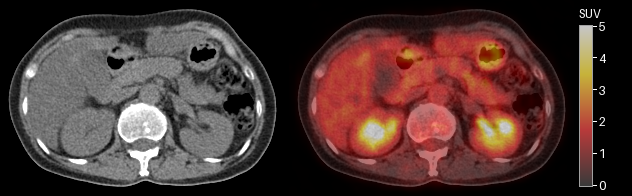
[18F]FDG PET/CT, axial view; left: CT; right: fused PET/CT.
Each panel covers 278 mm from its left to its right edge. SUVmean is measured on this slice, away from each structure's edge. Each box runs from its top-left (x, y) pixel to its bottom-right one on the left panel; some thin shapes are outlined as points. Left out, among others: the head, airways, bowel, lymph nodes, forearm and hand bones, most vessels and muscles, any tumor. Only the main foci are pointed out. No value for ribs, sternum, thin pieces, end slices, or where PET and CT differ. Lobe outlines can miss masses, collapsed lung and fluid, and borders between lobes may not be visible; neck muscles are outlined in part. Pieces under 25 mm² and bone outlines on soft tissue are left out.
Abdominal level.
Structures:
Gallbladder: (94, 68) to (106, 82) and (89, 51) to (102, 58)
Left kidney: (180, 111) to (233, 156); SUVmean 3.0
Right kidney: (61, 108) to (114, 155); SUVmean 3.3
Liver: (29, 37) to (117, 147) and (146, 33) to (205, 53); SUVmean 1.8
Pancreas: (117, 57) to (182, 84); SUVmean 1.8
Stomach: (184, 42) to (219, 70); SUVmean 2.6
Aorta: (138, 85) to (159, 102); SUVmean 1.6
Inferior vena cava: (112, 88) to (131, 102)
Left deep back muscles: (151, 154) to (206, 178); SUVmean 0.6
Right deep back muscles: (91, 157) to (137, 178); SUVmean 0.8
Left psoas: (167, 131) to (171, 141)
Vertebra: (118, 104) to (166, 141) and (130, 150) to (157, 175); SUVmean 1.6
Right ribs: (26, 71) to (33, 76) and (23, 97) to (26, 113) and (37, 139) to (48, 153) and (69, 159) to (85, 162)
Left ribs: (244, 68) to (253, 78) and (257, 100) to (260, 115) and (238, 139) to (250, 155) and (206, 159) to (220, 161)
On PET there is increased uptake at (191, 121) to (205, 137) and (210, 121) to (222, 134), in or next to the left kidney (brightest of these: peak above SUV 5, the top of the scale). Increased uptake in or close to the right kidney lies at (74, 122) to (95, 143) and (99, 125) to (104, 130); highest among them: peak above SUV 5, the top of the scale.